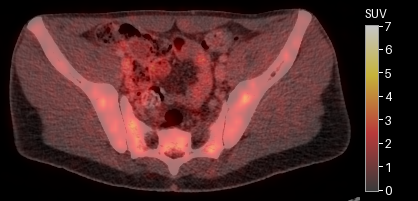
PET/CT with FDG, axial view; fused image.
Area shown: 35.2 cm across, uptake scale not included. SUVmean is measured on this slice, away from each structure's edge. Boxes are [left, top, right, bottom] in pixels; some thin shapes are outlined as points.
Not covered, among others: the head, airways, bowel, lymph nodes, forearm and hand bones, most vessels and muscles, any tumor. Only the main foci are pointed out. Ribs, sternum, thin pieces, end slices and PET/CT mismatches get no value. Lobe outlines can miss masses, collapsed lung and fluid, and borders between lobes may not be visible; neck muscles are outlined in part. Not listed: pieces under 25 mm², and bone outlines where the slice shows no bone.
Pelvis.
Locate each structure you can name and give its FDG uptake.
Outlined structures:
- Left iliac artery: [219, 55, 226, 61]
- Right iliac artery: [116, 48, 123, 55]
- Left iliac vein: [215, 64, 226, 80]
- Right iliac vein: [121, 58, 129, 72]
- Left deep back muscles: [184, 161, 205, 174]
- Right deep back muscles: [141, 158, 168, 174]; SUVmean 0.7
- Left gluteus maximus: outline 313,105 320,108 320,120 311,135 259,154 237,168 222,169 222,161 250,136 288,121; SUVmean 0.7
- Right gluteus maximus: outline 42,113 55,116 82,135 91,136 125,156 131,168 124,171 53,143 45,135; SUVmean 0.8
- Left gluteus medius: [266, 41, 329, 118]; SUVmean 0.9
- Right gluteus medius: outline 21,56 26,56 44,75 83,102 100,122 100,131 84,131 61,115 35,106 25,95 19,80 16,64; SUVmean 0.9
- Left gluteus minimus: outline 307,27 311,27 317,36 311,58 291,81 275,89 276,82 295,60; SUVmean 0.9
- Right gluteus minimus: outline 30,39 34,39 44,58 80,92 44,74 33,63; SUVmean 0.8
- Left iliopsoas: [226, 18, 295, 81]; SUVmean 1.1
- Right iliopsoas: [55, 33, 121, 83]; SUVmean 1.0
- Left ilium: outline 301,10 308,12 311,18 300,38 294,60 282,77 266,88 240,137 226,148 224,127 230,95 239,82 260,75 283,51 295,34; SUVmean 1.9
- Right ilium: outline 38,16 70,64 87,78 114,88 125,129 126,148 123,151 113,148 89,96 50,61 38,38 27,27; SUVmean 1.9
- Sacrum: outline 122,99 128,101 134,117 151,129 143,133 143,141 146,148 152,150 159,144 156,130 170,129 189,133 189,146 193,150 200,149 209,141 210,127 225,104 221,129 223,148 217,157 198,155 182,161 175,174 160,158 152,155 132,157 122,115; SUVmean 2.6